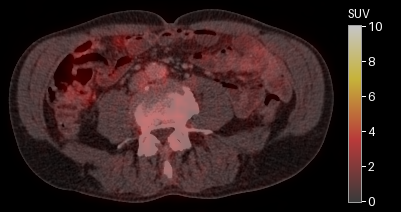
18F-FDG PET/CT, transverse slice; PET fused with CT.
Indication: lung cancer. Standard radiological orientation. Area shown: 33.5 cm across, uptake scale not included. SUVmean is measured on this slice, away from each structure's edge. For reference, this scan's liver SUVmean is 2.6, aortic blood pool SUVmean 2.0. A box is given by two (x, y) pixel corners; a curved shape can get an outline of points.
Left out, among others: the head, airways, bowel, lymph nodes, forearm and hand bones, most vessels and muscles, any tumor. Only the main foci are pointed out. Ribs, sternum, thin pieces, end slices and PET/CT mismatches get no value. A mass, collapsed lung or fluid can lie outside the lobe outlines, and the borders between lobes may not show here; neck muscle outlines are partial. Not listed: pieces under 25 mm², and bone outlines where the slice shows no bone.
The slice passes through the abdomen.
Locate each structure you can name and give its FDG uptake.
The aorta is at (148, 64)-(166, 78). Inferior vena cava, (130, 71)-(147, 90), SUVmean 1.7, below the liver. Left deep back muscles, (174, 142)-(236, 189), SUVmean 0.7. Right deep back muscles (94, 154)-(163, 192): SUVmean 0.7. Left psoas, (190, 77)-(229, 127), SUVmean 0.7. The right psoas is at (97, 91)-(130, 139), SUVmean 0.8. Vertebrae (parts of two levels) (134, 94)-(210, 155) and (117, 139)-(129, 147) and (170, 140)-(181, 149) and (145, 144)-(155, 155) and (167, 162)-(170, 176): SUVmean 1.8.